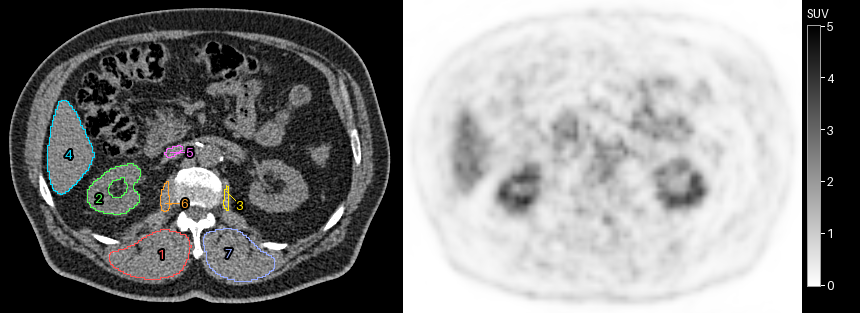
PET/CT with FDG, axial slice; left: CT; right: PET, darker meaning more uptake.
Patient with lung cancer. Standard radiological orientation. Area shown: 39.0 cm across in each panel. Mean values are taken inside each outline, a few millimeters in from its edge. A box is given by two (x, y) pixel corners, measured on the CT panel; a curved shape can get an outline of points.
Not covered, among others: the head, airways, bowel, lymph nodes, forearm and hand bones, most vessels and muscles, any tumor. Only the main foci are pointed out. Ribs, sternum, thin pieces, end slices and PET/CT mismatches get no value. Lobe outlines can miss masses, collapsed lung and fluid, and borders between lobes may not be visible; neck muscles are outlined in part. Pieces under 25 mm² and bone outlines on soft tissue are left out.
The slice passes through the abdomen.
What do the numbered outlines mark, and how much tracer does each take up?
1: right deep back muscles, SUVmean 0.7
2: right kidney, SUVmean 2.7
3: left psoas
4: liver, SUVmean 2.0
5: inferior vena cava
6: right psoas
7: left deep back muscles, SUVmean 0.7
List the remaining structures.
Left kidney: (249, 160)-(306, 211); SUVmean 2.7
Pancreas: (152, 111)-(188, 142); SUVmean 1.9
Aorta: (197, 143)-(222, 165); SUVmean 1.8
Vertebrae (parts of two levels): (175, 168)-(220, 191) and (177, 212)-(185, 227) and (207, 214)-(214, 225) and outline (184, 218) (195, 223) (208, 220) (209, 227) (199, 232) (199, 245) (202, 253) (197, 257) (194, 254) (194, 234) (188, 227) (181, 230); SUVmean 1.3
Right ribs: (40, 174)-(51, 204) and (93, 234)-(116, 242)
Left ribs: (351, 129)-(359, 162) and (326, 206)-(343, 228) and (264, 243)-(286, 248)